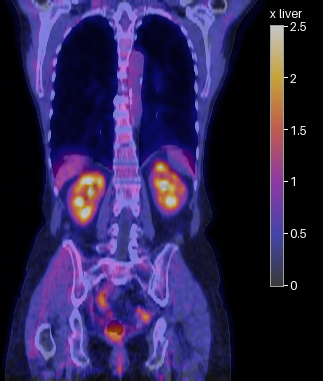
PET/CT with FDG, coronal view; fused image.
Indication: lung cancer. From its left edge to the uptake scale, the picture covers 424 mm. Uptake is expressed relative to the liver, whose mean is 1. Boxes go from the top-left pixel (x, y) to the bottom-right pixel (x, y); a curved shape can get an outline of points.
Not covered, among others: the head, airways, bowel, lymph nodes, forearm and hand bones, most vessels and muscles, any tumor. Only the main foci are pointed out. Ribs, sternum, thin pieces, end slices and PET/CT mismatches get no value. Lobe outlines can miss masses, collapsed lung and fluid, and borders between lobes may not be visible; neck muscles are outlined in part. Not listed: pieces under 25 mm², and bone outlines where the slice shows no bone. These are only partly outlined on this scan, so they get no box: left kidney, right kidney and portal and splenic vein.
The plane lies in the back part of the trunk.
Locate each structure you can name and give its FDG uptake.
[{"structure": "liver", "location": "(56, 156) to (83, 183)"}, {"structure": "left lower lobe", "location": "(135, 47) to (197, 168)", "uptake": "mean uptake 0.3 times the liver's"}, {"structure": "right lower lobe", "location": "(51, 69) to (116, 171)", "uptake": "mean uptake 0.2 times the liver's"}, {"structure": "left upper lobe", "location": "(135, 16) to (187, 49)", "uptake": "mean uptake 0.2 times the liver's"}, {"structure": "right upper lobe", "location": "(55, 16) to (116, 83)", "uptake": "mean uptake 0.2 times the liver's"}, {"structure": "spleen", "location": "(166, 150) to (192, 177)", "uptake": "mean uptake 0.7 times the liver's"}, {"structure": "aorta", "location": "(128, 50) to (144, 124)", "uptake": "mean uptake 0.8 times the liver's"}, {"structure": "left deep back muscles", "location": "(132, 0) to (142, 5)"}, {"structure": "right deep back muscles", "location": "(103, 0) to (117, 8)"}, {"structure": "left gluteus maximus", "location": "(180, 290) to (209, 380)", "uptake": "mean uptake 0.4 times the liver's"}, {"structure": "right gluteus maximus", "location": "(29, 290) to (39, 327)"}, {"structure": "left gluteus medius", "location": "(170, 253) to (194, 318)", "uptake": "mean uptake 0.6 times the liver's"}, {"structure": "right gluteus medius", "location": "(36, 247) to (69, 324)", "uptake": "mean uptake 0.8 times the liver's"}, {"structure": "left psoas", "location": "(141, 184) to (153, 236)"}, {"structure": "right psoas", "location": "(97, 184) to (110, 236)", "uptake": "mean uptake 0.6 times the liver's"}, {"structure": "left ilium", "location": "(150, 244) to (178, 305)", "uptake": "mean uptake 0.7 times the liver's"}, {"structure": "left hip bone", "location": "(146, 319) to (167, 371)", "uptake": "mean uptake 0.5 times the liver's"}, {"structure": "right ilium and ischium", "location": "(62, 240) to (88, 364)", "uptake": "mean uptake 0.7 times the liver's"}, {"structure": "sacrum", "location": "(84, 256) to (155, 293)", "uptake": "mean uptake 0.7 times the liver's"}, {"structure": "left clavicle", "location": "(181, 0) to (194, 5)"}, {"structure": "right clavicle", "location": "(70, 0) to (77, 2)"}, {"structure": "right femur", "location": "(35, 325) to (55, 358)", "uptake": "mean uptake 0.3 times the liver's"}, {"structure": "left humerus", "location": "(208, 0) to (226, 15)", "uptake": "mean uptake 0.2 times the liver's"}, {"structure": "right humerus", "location": "(31, 0) to (50, 11)"}, {"structure": "left scapula", "location": "outline (189, 3) (191, 9) (193, 6) (199, 6) (200, 3) (203, 3) (204, 6) (207, 6) (210, 15) (213, 16) (212, 24) (208, 28) (209, 83) (206, 96) (201, 96) (207, 77) (204, 37) (201, 28) (190, 18) (187, 18) (186, 6)", "uptake": "mean uptake 0.4 times the liver's"}, {"structure": "right scapula", "location": "outline (51, 0) (69, 0) (70, 8) (69, 11) (64, 11) (63, 15) (59, 15) (50, 28) (41, 62) (43, 93) (40, 96) (37, 93) (40, 12) (48, 8)", "uptake": "mean uptake 0.5 times the liver's"}, {"structure": "vertebrae (parts of 17 levels)", "location": "(116, 3) to (131, 11) and (103, 6) to (121, 18) and (128, 6) to (145, 18) and (116, 22) to (134, 36) and (118, 37) to (132, 52) and (118, 50) to (129, 65) and (119, 62) to (126, 74) and (118, 75) to (124, 80) and (119, 97) to (125, 99) and (116, 100) to (127, 115) and (115, 116) to (130, 130) and (115, 131) to (134, 146) and (113, 147) to (137, 161) and (113, 162) to (140, 180) and (115, 184) to (140, 199) and (113, 203) to (139, 214) and (108, 225) to (117, 233) and (130, 225) to (143, 236) and (129, 237) to (147, 252) and (96, 240) to (115, 252)", "uptake": "mean uptake 0.8 times the liver's"}, {"structure": "right ribs", "location": "(83, 9) to (102, 18) and (110, 19) to (114, 24) and (64, 28) to (70, 36) and (56, 47) to (60, 52) and (53, 59) to (56, 65) and (52, 72) to (54, 80) and (51, 91) to (53, 99) and (49, 109) to (52, 118) and (48, 131) to (50, 140) and (48, 159) to (50, 168) and (54, 187) to (57, 196)"}, {"structure": "left ribs", "location": "(146, 9) to (170, 18) and (136, 22) to (141, 24) and (182, 28) to (186, 33) and (188, 41) to (192, 49) and (192, 53) to (196, 61) and (194, 66) to (197, 74) and (195, 81) to (197, 93) and (195, 100) to (197, 111) and (195, 122) to (197, 133) and (196, 147) to (198, 158) and (194, 181) to (197, 189)"}]
On PET there is increased uptake at (157, 162) to (164, 171), (157, 181) to (173, 193) and (165, 197) to (175, 205), in or next to the left kidney (highest among them: peak over 2.5 x liver, where the scale ends). Increased uptake in or close to the right kidney lies at (74, 197) to (90, 218), (80, 175) to (101, 186) and (86, 187) to (93, 196); brightest of these: peak over 2.5 x liver, where the scale ends.